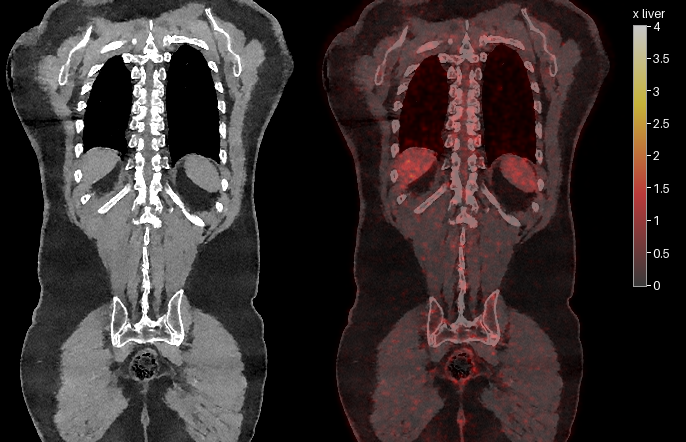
FDG PET/CT, coronal view; left: CT; right: fused PET/CT.
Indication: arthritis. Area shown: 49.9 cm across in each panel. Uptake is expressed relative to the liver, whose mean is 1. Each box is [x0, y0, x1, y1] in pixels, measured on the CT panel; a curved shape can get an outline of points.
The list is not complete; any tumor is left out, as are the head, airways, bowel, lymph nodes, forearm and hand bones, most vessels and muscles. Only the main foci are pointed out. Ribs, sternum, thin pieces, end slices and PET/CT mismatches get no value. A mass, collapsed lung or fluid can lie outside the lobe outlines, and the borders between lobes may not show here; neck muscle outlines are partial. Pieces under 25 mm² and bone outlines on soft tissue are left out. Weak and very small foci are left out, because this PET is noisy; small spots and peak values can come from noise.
The plane lies in the back part of the trunk.
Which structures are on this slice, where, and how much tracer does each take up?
| Structure | Location | Uptake |
|---|---|---|
| liver | [81, 147, 118, 184] | here 1.0 times the whole liver's mean |
| lower lobe of the left lung | [166, 42, 219, 163] | about 0.3 x liver |
| lower lobe of the right lung | [82, 55, 131, 154] | about 0.3 x liver |
| spleen | [184, 154, 220, 191] | about 0.9 x liver |
| left paraspinal muscles | [149, 211, 196, 314] and [153, 21, 172, 46] | about 0.2 x liver |
| right paraspinal muscles | [90, 201, 142, 319] and [129, 24, 147, 50] | about 0.2 x liver |
| left gluteus maximus | [171, 311, 243, 441] | about 0.2 x liver |
| right gluteus maximus | [59, 306, 121, 441] | about 0.2 x liver |
| left gluteus medius | [182, 298, 194, 327] | - |
| left iliac bone | [166, 288, 183, 345] | about 0.5 x liver |
| right iliac bone | [110, 296, 126, 344] | about 0.5 x liver |
| sacrum | [117, 305, 173, 345] | about 0.4 x liver |
| left scapula | outline 207,9 209,9 210,14 212,16 212,18 215,21 215,23 216,24 217,24 219,27 221,27 221,28 222,29 223,29 223,30 224,31 226,31 227,32 228,32 228,35 229,36 229,44 230,45 230,48 234,52 235,52 235,53 236,54 237,54 238,55 238,58 239,59 239,64 240,65 240,69 239,70 239,71 238,72 238,74 237,75 236,75 234,73 234,65 235,64 235,62 236,61 236,56 233,53 232,53 232,52 229,49 229,39 228,38 227,38 227,36 224,33 224,32 223,31 222,31 221,30 218,30 215,28 215,27 213,24 213,22 210,18 210,16 209,15 208,15 208,12 207,11 | - |
| right scapula | outline 89,27 89,34 85,43 71,52 68,63 62,69 66,72 64,83 58,83 58,74 61,67 65,64 70,50 83,38 | - |
| vertebrae (parts of 16 levels) | [149, 20, 151, 26] and [147, 31, 151, 39] and [163, 35, 169, 44] and [131, 37, 135, 43] and [143, 39, 157, 51] and [133, 52, 162, 63] and [138, 67, 144, 85] and [152, 70, 160, 86] and [138, 87, 146, 103] and [149, 89, 160, 104] and [136, 106, 146, 118] and [149, 106, 159, 120] and [138, 121, 143, 130] and [149, 122, 159, 134] and [138, 139, 142, 149] and [152, 139, 157, 149] and [135, 152, 143, 171] and [152, 155, 160, 169] and [133, 171, 145, 201] and [149, 172, 160, 203] and [132, 196, 139, 206] and [155, 196, 162, 210] and [136, 206, 156, 225] and [168, 206, 172, 210] and [132, 219, 134, 222] and [156, 219, 160, 226] and [143, 226, 148, 244] and [142, 246, 148, 266] and [141, 267, 148, 285] and [142, 285, 148, 300] | about 0.5 x liver |
| right ribs | [101, 40, 123, 53] and [122, 54, 132, 61] and [88, 65, 101, 76] and [131, 66, 138, 79] and [133, 84, 139, 96] and [80, 85, 90, 93] and [77, 101, 85, 111] and [132, 101, 138, 114] and [130, 117, 136, 129] and [76, 120, 82, 133] and [129, 135, 135, 146] and [75, 144, 81, 156] and [126, 161, 132, 169] and [74, 170, 81, 181] and outline 125,186 128,186 126,193 110,206 105,213 98,213 97,210 111,200 113,196 118,194 and [80, 195, 89, 204] | - |
| left ribs | outline 173,35 179,35 186,39 201,40 207,46 207,49 196,43 190,43 189,41 171,41 171,36 and [163, 51, 170, 61] and [208, 62, 217, 71] and [159, 67, 165, 79] and [214, 82, 222, 91] and [159, 84, 162, 96] and [218, 100, 224, 113] and [160, 104, 162, 113] and [158, 119, 163, 130] and [219, 122, 225, 138] and [158, 135, 164, 146] and [219, 150, 225, 164] and [162, 157, 167, 168] and [222, 180, 227, 190] and outline 166,186 168,186 169,187 170,187 170,189 171,190 171,191 172,192 173,192 173,193 177,197 177,198 179,200 179,201 180,202 181,202 181,203 182,204 182,208 186,212 187,212 187,213 188,214 189,214 191,216 195,216 196,217 198,217 198,218 200,220 203,221 203,224 204,225 203,226 200,226 199,225 194,224 194,223 193,222 192,222 189,219 188,219 188,217 187,216 186,216 184,213 183,213 183,210 182,209 182,207 178,204 175,203 175,202 173,200 172,200 172,199 171,198 171,196 167,193 167,192 165,189 166,188 and [216, 204, 221, 213] | - |